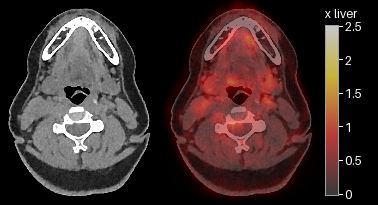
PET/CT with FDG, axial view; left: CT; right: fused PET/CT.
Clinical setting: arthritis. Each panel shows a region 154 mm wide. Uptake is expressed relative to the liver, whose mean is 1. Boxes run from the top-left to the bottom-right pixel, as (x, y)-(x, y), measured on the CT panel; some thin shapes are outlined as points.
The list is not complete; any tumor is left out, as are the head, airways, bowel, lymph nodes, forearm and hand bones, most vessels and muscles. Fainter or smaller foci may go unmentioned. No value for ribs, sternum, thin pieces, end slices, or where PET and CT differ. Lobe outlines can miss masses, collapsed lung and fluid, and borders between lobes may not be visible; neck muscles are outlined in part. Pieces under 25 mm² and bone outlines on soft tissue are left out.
Level of the middle cervical spine.
Anatomy and uptake:
- Cervical vertebrae (parts of two levels): (70, 107)-(82, 110) and outline (86, 111) (97, 113) (91, 118) (102, 121) (102, 130) (83, 141) (85, 150) (75, 152) (74, 141) (62, 133) (55, 133) (54, 124) (62, 124) (64, 114) (80, 119)